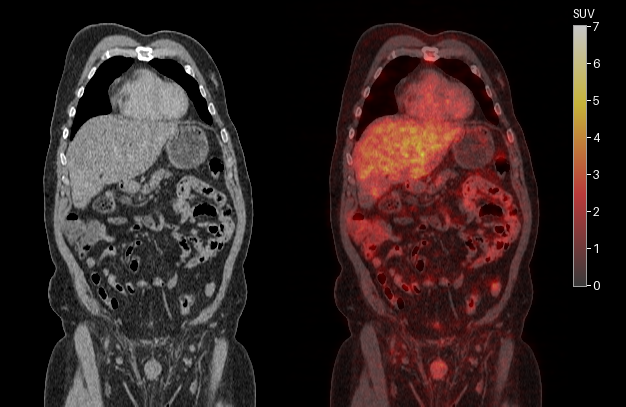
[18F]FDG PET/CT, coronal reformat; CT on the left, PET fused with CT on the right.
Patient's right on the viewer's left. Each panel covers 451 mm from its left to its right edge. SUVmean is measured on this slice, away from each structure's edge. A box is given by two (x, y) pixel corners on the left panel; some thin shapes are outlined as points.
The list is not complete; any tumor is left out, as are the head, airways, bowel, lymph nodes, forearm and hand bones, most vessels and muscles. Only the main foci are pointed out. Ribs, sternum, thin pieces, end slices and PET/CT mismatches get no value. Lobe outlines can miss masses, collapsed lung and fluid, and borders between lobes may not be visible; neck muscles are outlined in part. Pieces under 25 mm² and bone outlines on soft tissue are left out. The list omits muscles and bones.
The plane lies in the front part of the trunk.
Structures:
Liver: (65, 116)-(177, 207); mean SUV 2.9
Middle lobe of the right lung: outline (114, 75) (118, 76) (115, 76) (106, 86) (109, 112) (98, 113) (88, 117) (71, 134) (79, 99) (82, 97) (87, 84) (95, 83); mean SUV 0.4
Upper lobe of the left lung: outline (151, 60) (171, 60) (178, 64) (195, 81) (200, 97) (205, 99) (205, 106) (211, 120) (210, 123) (201, 119) (185, 88) (170, 76) (157, 70) (151, 65); mean SUV 0.4
Upper lobe of the right lung: (90, 56)-(131, 82); mean SUV 0.4
Pancreas: (142, 169)-(171, 194); mean SUV 1.5
Stomach with its contents: (166, 126)-(207, 168) and (125, 182)-(139, 192); mean SUV 1.1
Heart muscle: (154, 83)-(188, 119); mean SUV 1.7
Left ventricle: (162, 88)-(184, 115); mean SUV 1.8
Right ventricle: (121, 69)-(163, 121); mean SUV 1.9
Right femoral artery: (105, 339)-(106, 348)